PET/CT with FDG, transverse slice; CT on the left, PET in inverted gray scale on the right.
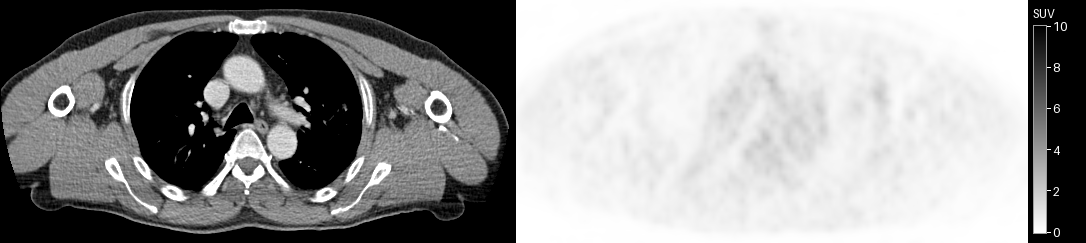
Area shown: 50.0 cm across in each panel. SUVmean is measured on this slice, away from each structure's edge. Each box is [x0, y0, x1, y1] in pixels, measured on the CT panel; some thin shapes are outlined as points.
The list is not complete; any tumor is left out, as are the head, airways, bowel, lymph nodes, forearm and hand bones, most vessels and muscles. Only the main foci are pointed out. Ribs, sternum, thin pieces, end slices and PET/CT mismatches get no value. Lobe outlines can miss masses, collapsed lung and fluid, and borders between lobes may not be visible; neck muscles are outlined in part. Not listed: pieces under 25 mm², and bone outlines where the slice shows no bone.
Chest.
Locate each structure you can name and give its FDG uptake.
The left lower lobe is at [280, 145, 350, 188], SUVmean 0.6. Right lower lobe: outline 232,137 210,178 194,188 178,185 194,173 204,158. Left upper lobe [252, 34, 360, 159]: SUVmean 0.6. Right upper lobe [131, 32, 236, 185]: SUVmean 0.5. Aorta [224, 57, 265, 93] and [266, 125, 296, 159]: SUVmean 1.4. Left deep back muscles, [252, 182, 283, 208], SUVmean 0.6. Right deep back muscles, [212, 180, 242, 210], SUVmean 0.7. Left humerus, [425, 91, 451, 124], SUVmean 0.7. The right humerus is at [48, 86, 73, 116], SUVmean 0.6. Left scapula outline 380,163 389,165 389,171 385,177 377,184 368,187 357,203 344,211 333,213 334,210 344,208 357,199: SUVmean 0.9. Right scapula, outline 112,158 116,160 130,191 141,202 153,206 156,210 154,212 136,200 125,184 116,180 109,173 106,162, SUVmean 0.8. The sternum is at [231, 20, 263, 33]. The vertebrae (parts of two levels) are at [229, 129, 267, 159] and [234, 166, 240, 173] and [255, 166, 262, 171] and [232, 171, 263, 187], SUVmean 1.7. Right ribs at [123, 80, 133, 122] and outline 226,154 229,154 232,159 230,170 214,193 204,195 202,193 204,188 224,168 and [134, 157, 151, 179] and [163, 186, 187, 199]. Left ribs at [361, 80, 371, 124] and [264, 155, 289, 190] and [346, 158, 362, 181] and [311, 188, 334, 201].